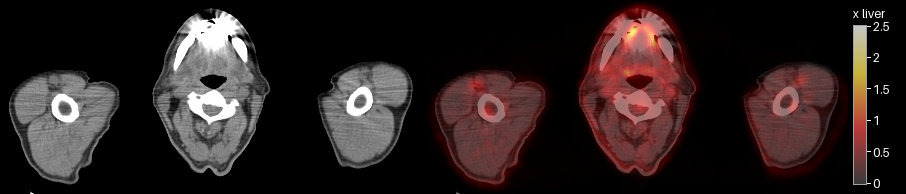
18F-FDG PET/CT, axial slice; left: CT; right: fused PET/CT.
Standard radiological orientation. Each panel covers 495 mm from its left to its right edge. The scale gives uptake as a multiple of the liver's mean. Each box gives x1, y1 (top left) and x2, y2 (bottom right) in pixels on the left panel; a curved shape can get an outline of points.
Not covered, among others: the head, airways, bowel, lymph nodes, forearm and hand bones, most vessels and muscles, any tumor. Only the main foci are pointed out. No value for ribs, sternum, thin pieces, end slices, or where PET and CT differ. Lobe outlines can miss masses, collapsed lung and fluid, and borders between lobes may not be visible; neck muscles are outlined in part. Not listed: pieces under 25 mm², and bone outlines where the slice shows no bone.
Level of the middle cervical spine.
| Structure | Location | Uptake |
|---|---|---|
| left humerus | x1=347 y1=87 x2=372 y2=115 | mean uptake 0.3 times the liver's |
| right humerus | x1=52 y1=94 x2=78 y2=122 | mean uptake 0.5 times the liver's |
| cervical vertebra | x1=188 y1=90 x2=237 y2=123 | mean uptake 0.5 times the liver's |
A focus of increased uptake lies at the level of the middle of the neck, over 4 cm in front of the spine, near the midline, at x1=202 y1=27 x2=210 y2=37; peak uptake 1.8 times the liver's mean.